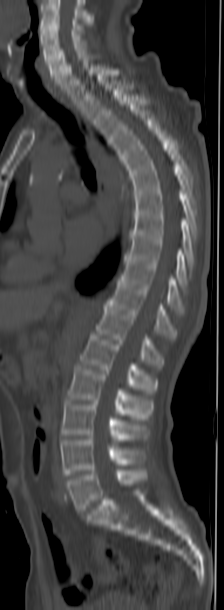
CT, side view through the middle of the spine, bone window.
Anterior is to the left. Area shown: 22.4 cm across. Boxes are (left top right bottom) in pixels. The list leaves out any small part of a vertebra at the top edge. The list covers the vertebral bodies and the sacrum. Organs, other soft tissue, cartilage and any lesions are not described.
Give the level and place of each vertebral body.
The vertebral bodies shown are:
- C2: (41 0 59 9) (cut by the top edge)
- C3: (42 13 59 24)
- C4: (40 25 58 41)
- C5: (43 45 59 59)
- C6: (48 55 65 74)
- C7: (56 70 75 89)
- T1: (70 85 88 104)
- T2: (82 100 105 119)
- T3: (97 115 121 136)
- T4: (113 130 136 155)
- T5: (124 150 149 171)
- T6: (133 173 158 194)
- T7: (135 190 162 214)
- T8: (135 219 163 236)
- T9: (129 240 161 261)
- T10: (122 260 155 286)
- T11: (113 285 144 311)
- T12: (99 310 132 339)
- L1: (84 338 117 369)
- L2: (70 370 103 399)
- L3: (62 405 95 434)
- L4: (60 440 94 470)
- L5: (68 475 101 509)
- Sacrum and coccyx: (87 490 203 584)